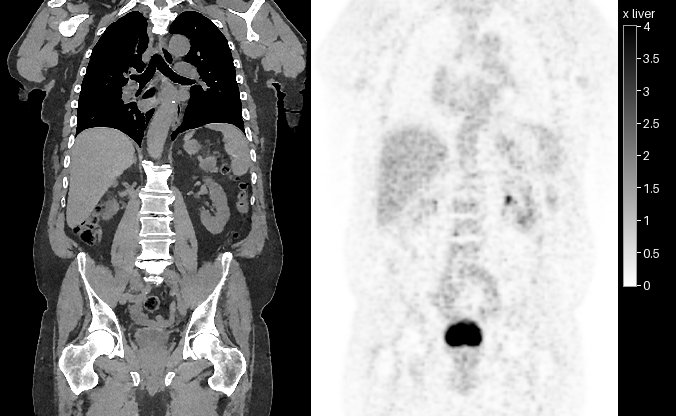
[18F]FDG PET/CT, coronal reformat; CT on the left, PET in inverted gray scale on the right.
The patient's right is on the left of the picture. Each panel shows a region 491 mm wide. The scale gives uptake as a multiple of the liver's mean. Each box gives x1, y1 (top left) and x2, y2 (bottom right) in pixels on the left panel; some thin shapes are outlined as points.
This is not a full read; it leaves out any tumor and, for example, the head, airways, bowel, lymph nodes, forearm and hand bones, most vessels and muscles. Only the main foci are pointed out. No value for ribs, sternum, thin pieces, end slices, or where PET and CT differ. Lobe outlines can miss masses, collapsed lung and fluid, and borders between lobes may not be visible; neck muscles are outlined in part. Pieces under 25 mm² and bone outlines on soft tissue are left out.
The plane lies in the middle of the trunk.
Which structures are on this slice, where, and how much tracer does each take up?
[{"structure": "left adrenal", "location": "x1=178 y1=151 x2=181 y2=154"}, {"structure": "right adrenal", "location": "x1=130 y1=155 x2=135 y2=165"}, {"structure": "bladder", "location": "x1=134 y1=325 x2=167 y2=345", "uptake": "peak above the display maximum of 4 x liver"}, {"structure": "left kidney", "location": "x1=201 y1=177 x2=228 y2=233", "uptake": "about 1.0 x liver"}, {"structure": "right kidney", "location": "x1=104 y1=200 x2=117 y2=218"}, {"structure": "liver", "location": "x1=65 y1=125 x2=133 y2=226", "uptake": "mean uptake on this slice 1.0 times the whole liver's mean"}, {"structure": "lower lobe of the left lung", "location": "outline 190,96 198,106 223,106 236,114 241,114 244,131 238,125 227,120 210,120 178,131 173,138 173,132 182,124", "uptake": "about 0.2 x liver"}, {"structure": "lower lobe of the right lung", "location": "x1=76 y1=102 x2=152 y2=144 and x1=145 y1=91 x2=151 y2=94", "uptake": "about 0.2 x liver"}, {"structure": "middle lobe of the right lung", "location": "x1=77 y1=91 x2=123 y2=111", "uptake": "about 0.1 x liver"}, {"structure": "upper lobe of the left lung", "location": "x1=170 y1=10 x2=241 y2=113", "uptake": "about 0.2 x liver"}, {"structure": "upper lobe of the right lung", "location": "x1=80 y1=10 x2=148 y2=94", "uptake": "about 0.2 x liver"}, {"structure": "pancreas", "location": "x1=201 y1=157 x2=216 y2=171", "uptake": "about 0.8 x liver"}, {"structure": "spleen", "location": "x1=207 y1=122 x2=249 y2=174 and x1=185 y1=131 x2=191 y2=139", "uptake": "about 0.8 x liver"}, {"structure": "stomach with its contents", "location": "x1=184 y1=139 x2=200 y2=154", "uptake": "about 0.9 x liver"}, {"structure": "aorta", "location": "x1=146 y1=102 x2=173 y2=159 and x1=170 y1=35 x2=189 y2=54", "uptake": "about 0.8 x liver"}, {"structure": "left iliac artery", "location": "outline 177,277 180,277 183,281 182,288 188,302 187,304 183,299 181,289 179,288 178,282 176,281"}, {"structure": "right iliac artery", "location": "x1=129 y1=294 x2=142 y2=301"}, {"structure": "left iliac vein", "location": "outline 166,269 173,270 177,274 175,281 186,305 185,314 183,315 178,311 176,294 170,288 166,280 167,277 164,275 164,270", "uptake": "about 0.8 x liver"}, {"structure": "right iliac vein", "location": "outline 134,270 139,275 138,286 135,290 128,292 130,295 125,303 119,303 119,297 129,290 129,279", "uptake": "about 0.8 x liver"}, {"structure": "portal or splenic vein", "location": "x1=199 y1=160 x2=203 y2=165"}, {"structure": "pulmonary artery", "location": "x1=176 y1=62 x2=196 y2=76", "uptake": "about 0.8 x liver"}, {"structure": "left gluteus medius", "location": "x1=225 y1=261 x2=249 y2=344", "uptake": "about 0.2 x liver"}, {"structure": "right gluteus medius", "location": "x1=56 y1=260 x2=80 y2=348", "uptake": "about 0.2 x liver"}, {"structure": "left gluteus minimus", "location": "x1=214 y1=300 x2=229 y2=344", "uptake": "about 0.3 x liver"}, {"structure": "right gluteus minimus", "location": "outline 82,287 90,304 90,321 86,333 73,343 70,343 79,333 82,319 84,318", "uptake": "about 0.2 x liver"}, {"structure": "left iliopsoas muscle", "location": "x1=173 y1=194 x2=221 y2=306", "uptake": "about 0.2 x liver"}, {"structure": "right iliopsoas muscle", "location": "x1=85 y1=195 x2=138 y2=305", "uptake": "about 0.2 x liver"}, {"structure": "left iliac bone and acetabulum", "location": "outline 226,251 229,252 231,258 227,273 217,295 212,319 217,332 216,338 202,336 195,340 192,348 198,356 196,359 183,359 184,341 192,318 192,311 207,298 220,280 222,276 221,259", "uptake": "about 0.3 x liver"}, {"structure": "left ischiopubic ramus", "location": "x1=164 y1=371 x2=174 y2=385"}, {"structure": "right iliac bone and acetabulum", "location": "outline 79,252 83,252 84,255 84,269 86,270 88,283 113,311 121,339 123,352 121,358 117,355 111,355 115,348 114,340 113,344 108,336 91,334 88,329 93,316 87,289 78,269 77,255", "uptake": "about 0.4 x liver"}, {"structure": "right ischiopubic ramus", "location": "x1=129 y1=371 x2=138 y2=385"}, {"structure": "left femur", "location": "x1=192 y1=332 x2=244 y2=395", "uptake": "about 0.2 x liver"}, {"structure": "right femur", "location": "x1=59 y1=330 x2=113 y2=395", "uptake": "about 0.2 x liver"}, {"structure": "left scapula", "location": "outline 254,0 263,0 263,3 258,7 250,21 253,30 258,34 258,38 250,39 247,38 247,22 244,17 231,9 244,12 250,8", "uptake": "about 0.4 x liver"}, {"structure": "right scapula", "location": "x1=58 y1=12 x2=87 y2=34 and x1=48 y1=0 x2=64 y2=4", "uptake": "about 0.5 x liver"}, {"structure": "vertebrae (parts of 9 levels)", "location": "outline 136,0 153,0 152,3 158,10 168,5 166,0 183,0 168,7 169,15 166,13 152,14 149,5 and x1=150 y1=15 x2=168 y2=31 and x1=156 y1=31 x2=163 y2=33 and x1=142 y1=161 x2=168 y2=168 and x1=141 y1=165 x2=171 y2=193 and x1=139 y1=195 x2=174 y2=213 and x1=139 y1=217 x2=174 y2=235 and x1=137 y1=240 x2=174 y2=259 and x1=135 y1=261 x2=170 y2=280", "uptake": "about 0.8 x liver"}, {"structure": "right ribs", "location": "x1=118 y1=0 x2=136 y2=14 and x1=96 y1=27 x2=104 y2=34 and x1=85 y1=50 x2=90 y2=56 and x1=80 y1=67 x2=84 y2=74 and x1=74 y1=85 x2=80 y2=91 and x1=71 y1=100 x2=77 y2=108 and x1=70 y1=116 x2=76 y2=126 and x1=68 y1=135 x2=73 y2=148 and x1=64 y1=156 x2=69 y2=166 and x1=63 y1=176 x2=67 y2=186 and x1=61 y1=197 x2=64 y2=205"}, {"structure": "left ribs", "location": "x1=170 y1=12 x2=175 y2=18 and x1=211 y1=20 x2=221 y2=26 and x1=228 y1=41 x2=233 y2=49 and x1=233 y1=59 x2=238 y2=66 and x1=236 y1=75 x2=241 y2=81 and x1=239 y1=92 x2=245 y2=99 and x1=242 y1=109 x2=248 y2=119 and x1=245 y1=127 x2=250 y2=140 and x1=250 y1=150 x2=255 y2=160 and x1=251 y1=172 x2=255 y2=183 and x1=251 y1=197 x2=254 y2=204"}]
On PET there is increased uptake at x1=195 y1=196 x2=199 y2=203, in or next to the left kidney (up to 3.6 x liver).